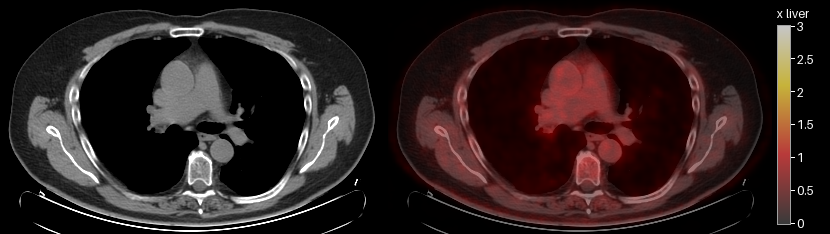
[18F]FDG PET/CT, axial view; left: CT; right: fused PET/CT.
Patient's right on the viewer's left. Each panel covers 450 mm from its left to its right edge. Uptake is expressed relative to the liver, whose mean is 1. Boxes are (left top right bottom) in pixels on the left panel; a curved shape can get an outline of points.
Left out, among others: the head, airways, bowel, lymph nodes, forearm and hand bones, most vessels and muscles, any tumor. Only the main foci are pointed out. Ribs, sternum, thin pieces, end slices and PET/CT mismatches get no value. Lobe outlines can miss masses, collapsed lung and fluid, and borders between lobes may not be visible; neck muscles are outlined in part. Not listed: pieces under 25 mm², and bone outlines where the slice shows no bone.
The slice passes through the chest.
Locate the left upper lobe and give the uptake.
At (200 38 304 181); mean uptake 0.2 times the liver's.
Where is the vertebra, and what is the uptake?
At (188 152 211 185) and (183 190 214 203); mean uptake 0.8 times the liver's.
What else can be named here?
Right lower lobe: (105 132 198 193); mean uptake 0.3 times the liver's
Aorta: (161 60 194 92) and (210 138 233 163); mean uptake 0.7 times the liver's
Sternum: (170 27 203 36)
Right scapula: outline 48,126 52,126 58,131 65,150 82,169 91,173 96,178 96,181 72,161 64,151 60,140 47,131
Pulmonary artery: outline 203,66 211,70 223,109 242,133 239,140 233,139 207,110 201,110 184,121 156,117 193,91 198,72; mean uptake 0.7 times the liver's
Left ribs: (280 52 295 66) and (301 76 310 90) and (305 98 310 113) and (298 131 307 156) and outline 283,179 285,179 284,184 271,197 252,202 239,202 235,199 253,197 268,192
Right ribs: (80 59 95 78) and (70 89 77 102) and (72 110 80 126) and (82 139 99 170)
Right deep back muscles: (167 197 195 210); mean uptake 0.4 times the liver's
Left lower lobe: (220 146 276 195); mean uptake 0.2 times the liver's
Left deep back muscles: (204 197 229 211); mean uptake 0.5 times the liver's
Left scapula: outline 333,117 337,117 337,122 325,134 323,146 319,154 306,169 301,171 301,169 318,153 323,142 323,135 328,127 328,121
Right upper lobe: (81 38 189 161); mean uptake 0.2 times the liver's